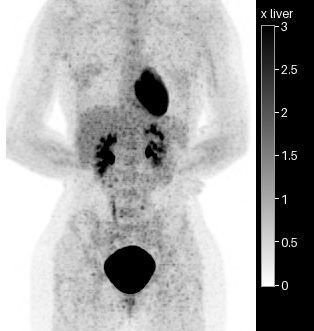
FDG PET of the trunk, maximum intensity projection, seen from the front, shoulders to thighs, in inverted gray scale.
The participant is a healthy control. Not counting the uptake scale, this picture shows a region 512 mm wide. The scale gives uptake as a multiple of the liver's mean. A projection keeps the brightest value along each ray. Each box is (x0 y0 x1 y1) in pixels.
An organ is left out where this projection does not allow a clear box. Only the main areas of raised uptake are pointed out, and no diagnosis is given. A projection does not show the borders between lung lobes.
From top to bottom:
Heart: (114 61 167 128); peak above 3 times the liver's mean, the top of the scale
Spleen: (147 113 187 163); projected value about 1.1 x the liver's mean
Left kidney: (138 119 171 181); peak above 3 times the liver's mean, the top of the scale
Right kidney: (87 135 124 189); peak above 3 times the liver's mean, the top of the scale
Urinary bladder: (103 254 156 296); peak above 3 times the liver's mean, the top of the scale
There is also increased uptake at (103 244 152 269) on this projection (peak above 3 times the liver's mean, the top of the scale).